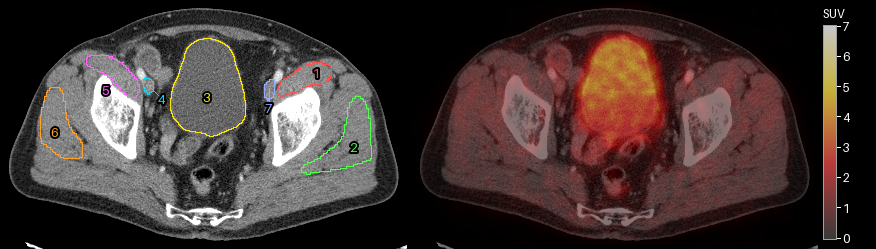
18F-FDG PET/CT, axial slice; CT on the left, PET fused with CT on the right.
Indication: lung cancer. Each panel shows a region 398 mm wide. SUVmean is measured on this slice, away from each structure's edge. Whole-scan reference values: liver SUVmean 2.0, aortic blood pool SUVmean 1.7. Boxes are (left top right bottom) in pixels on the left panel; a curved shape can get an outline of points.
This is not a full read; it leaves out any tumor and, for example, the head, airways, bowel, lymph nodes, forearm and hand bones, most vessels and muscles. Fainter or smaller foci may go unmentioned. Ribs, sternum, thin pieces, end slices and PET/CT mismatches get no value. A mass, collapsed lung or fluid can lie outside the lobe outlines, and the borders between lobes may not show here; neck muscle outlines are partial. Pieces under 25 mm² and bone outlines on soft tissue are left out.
Pelvic level.
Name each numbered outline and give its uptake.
1: left iliopsoas, SUVmean 0.8
2: left gluteus medius, SUVmean 0.8
3: urinary bladder, peak SUV 4.7 in this picture
4: right external iliac vein
5: right iliopsoas, SUVmean 0.8
6: right gluteus medius, SUVmean 0.8
7: left external iliac vein
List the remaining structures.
Left external iliac or femoral artery: (274 68 283 81)
Right external iliac artery: (137 67 145 78)
Left gluteus maximus: (246 159 373 221); SUVmean 0.6
Right gluteus maximus: outline 41,144 67,161 119,173 140,182 162,205 163,217 152,217 132,204 97,192 40,180 35,174 35,162; SUVmean 0.6
Left gluteus minimus: outline 338,93 345,93 346,100 336,132 316,154 303,157 317,137 324,116; SUVmean 0.9
Right gluteus minimus: (69 84 106 146); SUVmean 1.0
Left ilium and acetabulum: (270 88 320 166); SUVmean 0.6
Right ilium: (90 76 139 158); SUVmean 0.6
Sacrum: (166 204 242 224); SUVmean 0.5
On PET there is increased uptake at (172 78 187 91), (183 53 206 71) and (214 59 238 80), in or next to the urinary bladder (highest among them: peak SUV 4.6 in this picture).